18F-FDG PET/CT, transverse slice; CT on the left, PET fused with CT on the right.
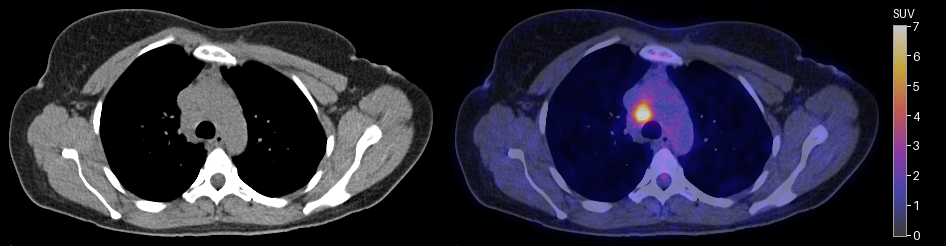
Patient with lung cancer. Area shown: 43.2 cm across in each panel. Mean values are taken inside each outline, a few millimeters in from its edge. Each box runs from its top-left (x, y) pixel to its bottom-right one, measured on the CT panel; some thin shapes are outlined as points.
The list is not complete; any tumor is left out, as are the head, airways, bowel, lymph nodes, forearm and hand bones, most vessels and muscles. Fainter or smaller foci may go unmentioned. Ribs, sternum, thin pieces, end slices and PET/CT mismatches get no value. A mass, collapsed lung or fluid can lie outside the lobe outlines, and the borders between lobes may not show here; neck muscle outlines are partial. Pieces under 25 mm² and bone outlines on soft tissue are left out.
The slice passes through the chest.
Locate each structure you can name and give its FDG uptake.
On this slice:
- Right lower lobe: outline (197, 173) (193, 182) (176, 197) (168, 200) (145, 199) (149, 193) (193, 178)
- Left upper lobe: (222, 63) to (325, 196); SUVmean 0.6
- Right upper lobe: (100, 46) to (205, 197); SUVmean 0.6
- Aorta: (198, 81) to (247, 152); SUVmean 1.7
- Left deep back muscles: (220, 195) to (248, 216); SUVmean 0.9
- Right deep back muscles: (182, 197) to (213, 217); SUVmean 1.0
- Left scapula: outline (373, 125) (381, 135) (363, 152) (346, 185) (349, 196) (339, 203) (320, 205) (305, 212) (308, 203) (319, 199) (348, 170) (354, 161) (359, 139); SUVmean 0.9
- Right scapula: outline (64, 149) (75, 150) (83, 177) (119, 214) (118, 217) (113, 217) (103, 202) (87, 187) (79, 174) (76, 162) (63, 155)
- Sternum: (195, 44) to (234, 63)
- Vertebrae (parts of two levels): (208, 149) to (231, 169) and outline (206, 161) (220, 169) (225, 167) (230, 173) (231, 183) (244, 190) (250, 199) (243, 199) (232, 191) (217, 202) (207, 194) (198, 196) (193, 202) (186, 200) (188, 193) (205, 183)
- Right ribs: (138, 40) to (167, 55) and (94, 103) to (100, 132) and (105, 167) to (124, 192) and (183, 171) to (202, 197) and (137, 201) to (165, 211)
- Left ribs: (294, 78) to (316, 111) and (326, 136) to (331, 155) and outline (234, 169) (239, 179) (252, 190) (266, 198) (285, 201) (284, 205) (269, 205) (252, 198) (233, 180) and (305, 172) to (321, 191)
A focus of increased uptake lies in the chest, right of the midline, next to the aorta, at (186, 100) to (207, 123); peak above SUV 7, the top of the scale.